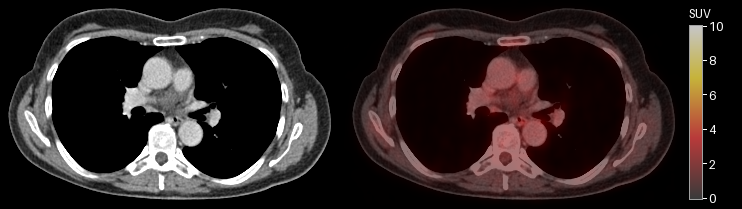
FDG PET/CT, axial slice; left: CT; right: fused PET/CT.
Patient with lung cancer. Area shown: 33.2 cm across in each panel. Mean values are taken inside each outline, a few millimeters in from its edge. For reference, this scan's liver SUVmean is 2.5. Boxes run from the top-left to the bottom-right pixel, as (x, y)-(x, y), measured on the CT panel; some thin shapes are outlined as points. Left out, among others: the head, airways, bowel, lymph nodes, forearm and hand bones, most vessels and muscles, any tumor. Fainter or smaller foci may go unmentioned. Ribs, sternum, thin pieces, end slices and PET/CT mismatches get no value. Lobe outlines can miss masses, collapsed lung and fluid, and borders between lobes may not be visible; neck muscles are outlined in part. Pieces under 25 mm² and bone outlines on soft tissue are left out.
Chest.
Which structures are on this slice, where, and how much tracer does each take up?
Outlined structures:
- Left lower lobe: (183, 118)-(276, 177); SUVmean 0.5, well below the liver
- Right lower lobe: (58, 111)-(162, 171); SUVmean 0.5, well below the liver
- Left upper lobe: (177, 38)-(281, 122); SUVmean 0.4, well below the liver
- Right upper lobe: (52, 37)-(159, 133); SUVmean 0.3, well below the liver
- Aorta: (143, 57)-(171, 88) and (179, 120)-(202, 147); SUVmean 1.8, below the liver
- Pulmonary artery: (172, 68)-(193, 91) and (125, 95)-(161, 108) and (211, 111)-(221, 125); SUVmean 1.7, below the liver
- Left deep back muscles: (166, 174)-(198, 190); SUVmean 1.0
- Right deep back muscles: (126, 171)-(158, 188); SUVmean 1.0
- Left scapula: (270, 123)-(301, 165)
- Right scapula: (25, 111)-(49, 144)
- Sternum: (153, 36)-(185, 45)
- Vertebrae (parts of two levels): outline (157, 125) (168, 125) (173, 132) (173, 157) (188, 169) (191, 176) (180, 174) (173, 168) (156, 167) (131, 173) (137, 163) (149, 156) (149, 131) and (159, 174)-(164, 188)
- Right ribs: (66, 38)-(87, 51) and (48, 65)-(56, 80) and (46, 97)-(51, 117) and (57, 141)-(96, 177) and (126, 146)-(148, 170)
- Left ribs: (260, 49)-(278, 67) and (282, 85)-(287, 102) and (277, 118)-(284, 137) and (175, 148)-(200, 174) and outline (259, 160) (262, 160) (259, 167) (241, 182) (223, 184) (222, 182) (214, 181) (236, 177) (247, 171)